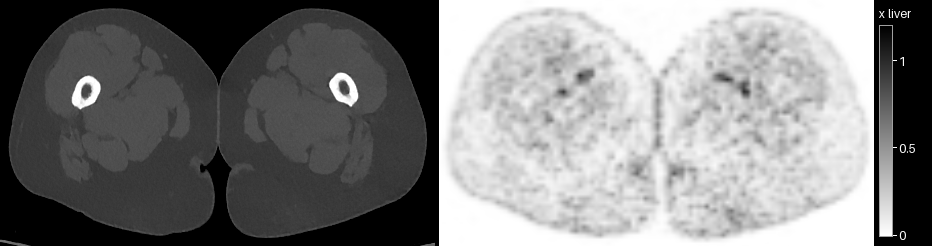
FDG PET/CT, axial view (bone window); left: CT; right: PET, darker meaning more uptake.
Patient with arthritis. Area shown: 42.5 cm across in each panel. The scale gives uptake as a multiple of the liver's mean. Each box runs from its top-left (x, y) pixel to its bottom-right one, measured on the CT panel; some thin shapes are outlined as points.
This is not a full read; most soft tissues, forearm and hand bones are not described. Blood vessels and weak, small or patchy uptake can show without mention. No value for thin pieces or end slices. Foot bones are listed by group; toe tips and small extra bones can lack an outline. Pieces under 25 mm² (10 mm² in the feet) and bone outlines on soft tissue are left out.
The slice passes through the thighs.
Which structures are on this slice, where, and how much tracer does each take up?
The left femur is at (328, 70) to (358, 106), about 0.2 x liver. Right femur (72, 73) to (100, 109): about 0.2 x liver.